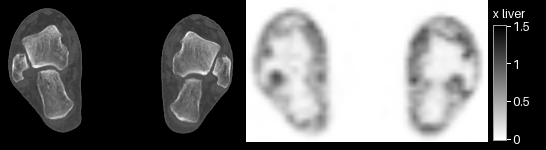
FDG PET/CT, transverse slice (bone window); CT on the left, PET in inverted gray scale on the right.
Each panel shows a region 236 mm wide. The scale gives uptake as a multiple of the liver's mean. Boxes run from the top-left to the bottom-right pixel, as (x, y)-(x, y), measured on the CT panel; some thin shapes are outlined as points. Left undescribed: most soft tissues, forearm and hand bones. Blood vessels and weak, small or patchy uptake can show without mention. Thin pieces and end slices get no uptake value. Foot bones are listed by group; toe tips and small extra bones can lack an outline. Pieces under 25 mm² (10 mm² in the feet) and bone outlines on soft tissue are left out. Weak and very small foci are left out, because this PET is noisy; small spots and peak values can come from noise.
Ankle or foot level.
Left fibula (211, 56)-(230, 88): about 0.1 x liver. Right fibula (12, 53)-(31, 81): about 0.2 x liver. Left tarsal bones, (170, 30)-(220, 126), about 0.1 x liver. Right tarsal bones (22, 26)-(74, 121): about 0.1 x liver.